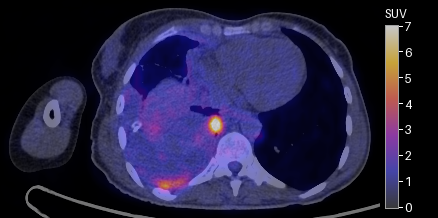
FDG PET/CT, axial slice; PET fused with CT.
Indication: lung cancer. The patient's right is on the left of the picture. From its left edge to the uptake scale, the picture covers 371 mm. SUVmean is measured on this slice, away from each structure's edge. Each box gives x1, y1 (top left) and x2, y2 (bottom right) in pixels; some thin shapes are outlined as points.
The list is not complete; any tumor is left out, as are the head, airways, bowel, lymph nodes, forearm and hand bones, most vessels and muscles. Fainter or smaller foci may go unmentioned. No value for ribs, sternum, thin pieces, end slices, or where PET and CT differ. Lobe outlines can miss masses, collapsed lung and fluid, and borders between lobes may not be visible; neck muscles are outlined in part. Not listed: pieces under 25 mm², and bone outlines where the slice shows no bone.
Lower chest and upper abdomen.
Anatomy and uptake:
Liver: x1=152 y1=85 x2=183 y2=109
Lower lobe of the left lung: x1=255 y1=84 x2=345 y2=189; mean SUV 0.4
Lower lobe of the right lung: x1=154 y1=71 x2=177 y2=86
Middle lobe of the right lung: x1=131 y1=36 x2=197 y2=100 and x1=191 y1=107 x2=216 y2=116; mean SUV 1.0
Upper lobe of the left lung: outline 283,30 296,31 324,51 340,83 303,90 308,80 308,61 303,50; mean SUV 0.3
Heart muscle: outline 280,41 293,42 302,50 307,61 307,77 299,94 288,103 276,109 258,109 244,97 241,87 257,59; mean SUV 1.0
Right atrium: x1=201 y1=68 x2=230 y2=94; mean SUV 1.0
Left ventricle: x1=254 y1=47 x2=300 y2=101; mean SUV 1.0
Right ventricle: x1=211 y1=36 x2=279 y2=87; mean SUV 0.9
Aorta: x1=240 y1=116 x2=262 y2=137; mean SUV 1.3
IVC: x1=209 y1=95 x2=230 y2=107
Left paraspinal muscles: x1=240 y1=181 x2=280 y2=200; mean SUV 0.6
Right paraspinal muscles: x1=194 y1=181 x2=231 y2=198; mean SUV 0.6
Right humerus: x1=43 y1=100 x2=60 y2=126; mean SUV 0.4
Sternum: x1=224 y1=26 x2=249 y2=34
Vertebrae (parts of two levels): x1=215 y1=133 x2=261 y2=185 and x1=230 y1=181 x2=240 y2=194; mean SUV 1.5
Right ribs: x1=155 y1=27 x2=174 y2=41 and x1=124 y1=65 x2=134 y2=83 and x1=117 y1=96 x2=123 y2=114 and x1=118 y1=128 x2=125 y2=149 and x1=188 y1=158 x2=216 y2=185 and x1=127 y1=164 x2=142 y2=186 and x1=154 y1=188 x2=176 y2=200
Left ribs: x1=331 y1=59 x2=342 y2=77 and x1=345 y1=88 x2=351 y2=103 and x1=346 y1=116 x2=351 y2=134 and x1=338 y1=147 x2=347 y2=169 and x1=252 y1=158 x2=284 y2=187 and x1=300 y1=184 x2=324 y2=197
There is a focus of increased uptake in the chest, right of the midline, next to the middle lobe of the right lung and the spine (peak above the display maximum of SUV 7), at x1=206 y1=113 x2=224 y2=135. There is a focus of increased uptake in the chest, right of the midline, next to a right rib (SUV up to 5.3 here), at x1=154 y1=175 x2=188 y2=190.